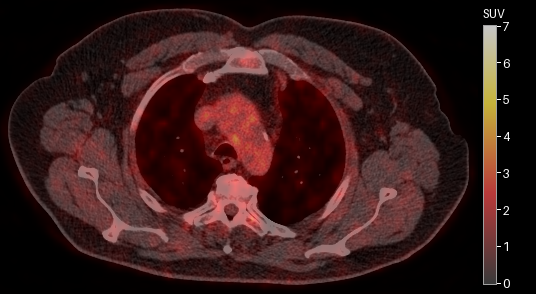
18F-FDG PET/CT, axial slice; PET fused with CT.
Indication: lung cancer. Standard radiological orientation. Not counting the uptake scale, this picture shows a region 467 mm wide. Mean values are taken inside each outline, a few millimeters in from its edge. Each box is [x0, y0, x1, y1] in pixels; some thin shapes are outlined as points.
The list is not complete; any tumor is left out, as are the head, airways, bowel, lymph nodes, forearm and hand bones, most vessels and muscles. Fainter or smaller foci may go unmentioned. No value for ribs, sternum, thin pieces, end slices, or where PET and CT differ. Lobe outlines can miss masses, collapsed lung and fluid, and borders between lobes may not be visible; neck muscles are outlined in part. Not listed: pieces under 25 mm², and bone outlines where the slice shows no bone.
Chest.
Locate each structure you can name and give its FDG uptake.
Left upper lobe, [251, 83, 344, 222], SUVmean 0.7. Right upper lobe, [137, 75, 220, 206], SUVmean 0.8. Aorta [221, 97, 271, 174]: SUVmean 2.3. Left deep back muscles, [234, 227, 265, 253], SUVmean 0.7. Right deep back muscles [191, 223, 223, 249]: SUVmean 0.9. Left scapula outline 384,187 395,190 395,196 379,206 376,216 366,228 346,241 347,254 315,252 306,255 316,246 336,243 367,222 375,213 380,190: SUVmean 1.0. Right scapula, outline 81,166 97,171 97,190 121,220 137,227 159,229 165,239 144,230 122,230 115,240 107,239 103,231 112,222 111,213 98,198 93,181 78,174, SUVmean 1.2. Sternum: [217, 47, 265, 75]. Vertebrae (parts of two levels), [215, 173, 254, 196] and outline 224,200 231,202 222,207 225,214 223,222 220,217 202,225 195,223 198,217 210,214 217,208 218,203 and outline 235,201 245,204 245,211 260,224 265,233 258,234 245,223 229,225 228,223 234,220 240,209 and [224, 240, 230, 253], SUVmean 1.8. The right ribs are at outline 186,60 190,71 164,82 151,95 132,129 135,112 147,90 167,72 182,66 and [141, 190, 165, 211] and outline 212,192 215,196 213,206 197,216 191,223 186,221 184,215 205,204. Left ribs at [301, 72, 310, 79] and [318, 180, 348, 219] and outline 253,197 256,199 256,208 265,217 287,227 293,232 293,236 274,234 253,216 247,207.